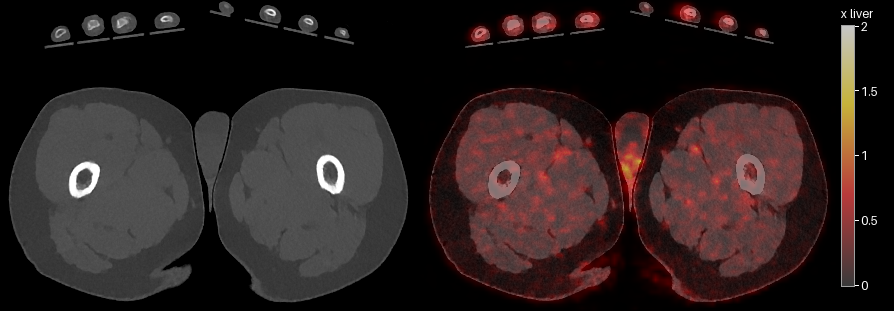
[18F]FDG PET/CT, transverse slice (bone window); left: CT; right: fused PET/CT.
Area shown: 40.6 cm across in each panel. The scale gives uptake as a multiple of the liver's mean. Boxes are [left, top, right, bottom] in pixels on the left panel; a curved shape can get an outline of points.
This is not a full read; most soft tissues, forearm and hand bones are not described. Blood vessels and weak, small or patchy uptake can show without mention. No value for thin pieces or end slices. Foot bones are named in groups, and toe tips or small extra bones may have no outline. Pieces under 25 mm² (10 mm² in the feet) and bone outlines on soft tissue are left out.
Thighs.
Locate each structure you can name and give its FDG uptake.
Structures:
Left gluteus maximus: [333, 217, 357, 250]; mean uptake 0.3 times the liver's
Right gluteus maximus: [62, 220, 69, 230]
Left femur: [315, 153, 345, 193]; mean uptake 0.3 times the liver's
Right femur: [68, 160, 101, 198]; mean uptake 0.2 times the liver's